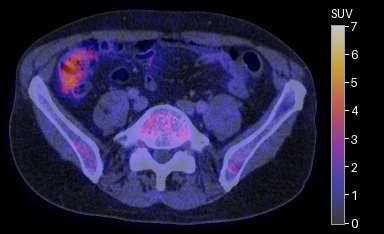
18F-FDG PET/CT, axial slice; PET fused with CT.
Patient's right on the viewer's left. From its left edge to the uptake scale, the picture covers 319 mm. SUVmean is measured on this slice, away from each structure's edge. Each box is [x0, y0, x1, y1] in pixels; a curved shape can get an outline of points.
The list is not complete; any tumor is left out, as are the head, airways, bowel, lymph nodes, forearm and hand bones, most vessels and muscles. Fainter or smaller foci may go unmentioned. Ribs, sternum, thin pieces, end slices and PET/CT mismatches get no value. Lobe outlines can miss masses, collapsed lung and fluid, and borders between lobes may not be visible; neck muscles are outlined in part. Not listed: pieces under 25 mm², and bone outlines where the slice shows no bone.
Lower abdomen, at the iliac crests.
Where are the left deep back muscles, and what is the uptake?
At [168, 174, 217, 207]; SUVmean about 0.9.
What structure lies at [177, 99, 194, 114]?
Left iliac vein.
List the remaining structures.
Left psoas: [201, 95, 239, 136]; SUVmean about 1.2
Left iliac artery: [195, 100, 205, 111]
Right psoas: [94, 91, 128, 128]; SUVmean about 1.1
Right iliac vein: [132, 97, 147, 110]
Right iliacus: [58, 105, 85, 130]
Right gluteus medius: outline 35,109 45,115 73,149 76,164 64,159 47,141 35,121; SUVmean about 1.0
Left gluteus medius: outline 291,117 294,122 290,136 273,158 251,173 244,173 252,155; SUVmean about 0.8
Left ilium: outline 291,79 297,80 305,89 300,108 292,111 254,149 236,184 230,190 224,190 220,182 224,155 265,124; SUVmean about 1.5
Left iliacus: [234, 100, 274, 142]
Right ilium: outline 35,75 42,79 57,110 96,145 102,162 102,173 97,182 84,173 71,143 29,96 27,89; SUVmean about 1.5
Right deep back muscles: [106, 162, 154, 204]; SUVmean about 0.8
Vertebra: [115, 105, 208, 151] and outline 138,152 145,152 157,165 167,165 175,155 183,155 193,170 169,171 160,190 156,171 132,167; SUVmean about 2.1
Right iliac artery: [128, 88, 137, 98]
There is also increased uptake at [65, 60, 75, 74] and [67, 78, 73, 85] (brightest of these: peak SUV 4.6 in this picture), outside the named organs.